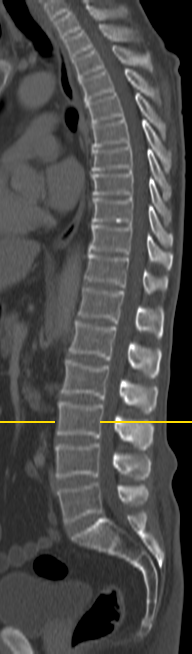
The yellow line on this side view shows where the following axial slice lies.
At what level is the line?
Level: L3.
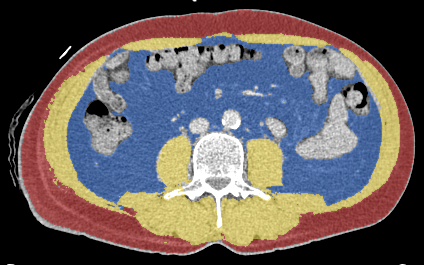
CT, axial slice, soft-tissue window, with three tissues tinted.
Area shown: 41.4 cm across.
Body composition at L3:
Blue: visceral fat, 227 cm²
Yellow: skeletal muscle, 173 cm²
Red: subcutaneous fat, 166 cm²